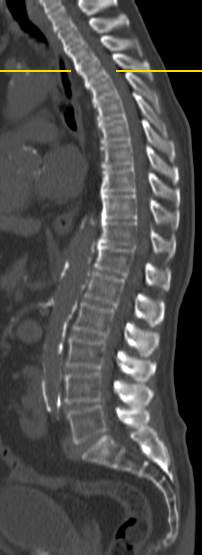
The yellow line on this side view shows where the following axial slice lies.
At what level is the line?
The slice is at T4.
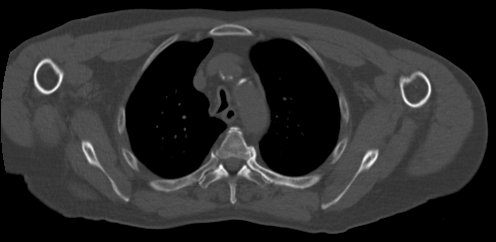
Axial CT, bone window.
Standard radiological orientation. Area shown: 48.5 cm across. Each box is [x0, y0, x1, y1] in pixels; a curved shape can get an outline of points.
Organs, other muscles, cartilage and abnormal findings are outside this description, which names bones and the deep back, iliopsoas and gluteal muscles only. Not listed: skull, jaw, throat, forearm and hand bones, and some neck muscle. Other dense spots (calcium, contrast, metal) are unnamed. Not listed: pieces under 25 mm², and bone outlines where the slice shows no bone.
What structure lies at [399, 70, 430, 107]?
Left humerus.
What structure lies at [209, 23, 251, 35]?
Sternum.
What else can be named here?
Right deep back muscles: [197, 182, 228, 202]
Right 2nd rib: [141, 34, 177, 70]
Left deep back muscles: [238, 182, 268, 202]
Part of T5: [200, 165, 228, 187] and [237, 165, 267, 187]
Right 5th rib: outline 212,152 216,156 216,163 197,181 174,190 161,190 151,185 154,180 174,180 188,176 206,164
Left 3rd rib: [340, 94, 348, 122]
Left 5th rib: outline 253,158 262,167 282,176 319,176 319,179 307,187 269,182 250,167 249,161
Right scapula: outline 83,139 90,141 100,164 119,191 128,198 127,200 115,192 111,182 99,168 88,162 82,150
Right humerus: [33, 57, 63, 94]
Left 2nd rib: [294, 37, 323, 67]
Left 4th rib: [331, 139, 347, 162]
Right 4th rib: [123, 149, 137, 170]
T4 vertebra: [217, 126, 250, 159] and [229, 182, 236, 202]
Left scapula: outline 372,147 378,149 373,164 353,180 335,203 324,207 324,204 333,200 350,182 366,151
Right 3rd rib: [118, 108, 123, 133]